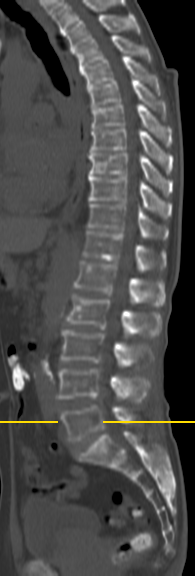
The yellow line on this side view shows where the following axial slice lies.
The line runs through the body of L5.
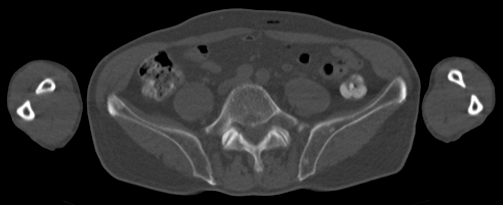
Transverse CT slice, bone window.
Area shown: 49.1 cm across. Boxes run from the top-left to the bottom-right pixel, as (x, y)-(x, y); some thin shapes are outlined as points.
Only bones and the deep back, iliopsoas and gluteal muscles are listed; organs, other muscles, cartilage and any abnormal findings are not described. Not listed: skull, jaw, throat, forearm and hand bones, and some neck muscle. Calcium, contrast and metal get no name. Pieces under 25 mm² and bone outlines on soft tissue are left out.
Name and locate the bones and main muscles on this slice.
On this slice:
- L5 vertebra: (206, 85)-(296, 133) and outline (271, 131) (279, 134) (287, 145) (262, 150) (259, 154) (262, 170) (255, 170) (253, 154) (225, 147) (234, 132) (256, 146)
- Left ilium: outline (397, 75) (402, 75) (405, 80) (405, 99) (334, 134) (317, 158) (314, 173) (298, 180) (298, 165) (311, 129) (317, 123) (347, 117) (367, 108)
- Right ilium: outline (109, 94) (115, 94) (146, 122) (181, 129) (198, 138) (210, 163) (213, 185) (194, 176) (188, 158) (170, 139) (124, 117) (109, 114) (106, 108)
- Sacrum: (298, 123)-(308, 131)
- Left deep back muscles: (265, 152)-(295, 185)
- Right deep back muscles: (213, 150)-(253, 188)
- Left gluteus medius: outline (384, 107) (392, 107) (392, 114) (364, 145) (341, 162) (322, 165) (322, 155) (336, 136)
- Right gluteus medius: outline (119, 120) (129, 121) (169, 141) (183, 153) (187, 168) (184, 171) (177, 169) (139, 145) (119, 128)
- Left psoas: (284, 78)-(327, 112)
- Right psoas: (174, 83)-(213, 117)
- Right iliacus: (136, 110)-(178, 125)